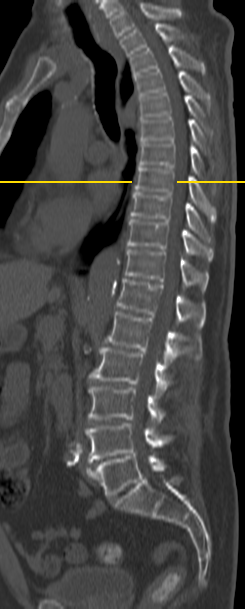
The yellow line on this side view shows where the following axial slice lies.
The line runs through the body of T8.
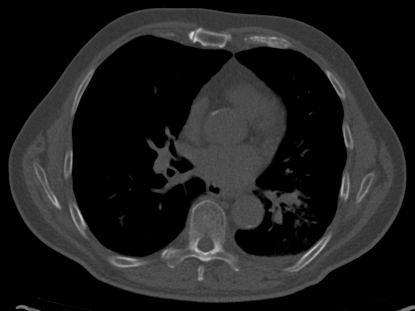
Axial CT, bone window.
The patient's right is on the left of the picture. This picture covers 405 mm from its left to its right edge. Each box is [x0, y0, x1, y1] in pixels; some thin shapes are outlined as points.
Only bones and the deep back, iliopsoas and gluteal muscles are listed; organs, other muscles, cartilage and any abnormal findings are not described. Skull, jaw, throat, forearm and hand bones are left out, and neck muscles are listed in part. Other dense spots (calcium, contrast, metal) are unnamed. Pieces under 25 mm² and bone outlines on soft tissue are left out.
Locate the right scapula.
Outline 34,164 37,164 43,170 48,187 56,198 60,209 47,196 35,172.
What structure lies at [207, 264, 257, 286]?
Left paraspinal muscles.
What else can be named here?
Left rib 6: [342, 125, 352, 149]
Right rib 8: [110, 257, 146, 266] and [161, 248, 173, 257]
Left scapula: [356, 173, 373, 203]
Left rib 4: [275, 39, 291, 47]
Right rib 6: [64, 151, 72, 179]
Part of T7: [198, 265, 203, 279]
T8: [167, 200, 240, 270]
Sternum: [197, 29, 228, 47]
Right rib 5: [71, 70, 92, 115]
Left rib 5: [327, 71, 344, 99]
Right paraspinal muscles: [150, 260, 195, 284]
Left rib 8: outline 329,234 328,241 308,263 298,270 284,270 292,267 305,253 308,253
Left rib 7: [339, 174, 349, 201]
Right rib 7: [70, 203, 87, 238]